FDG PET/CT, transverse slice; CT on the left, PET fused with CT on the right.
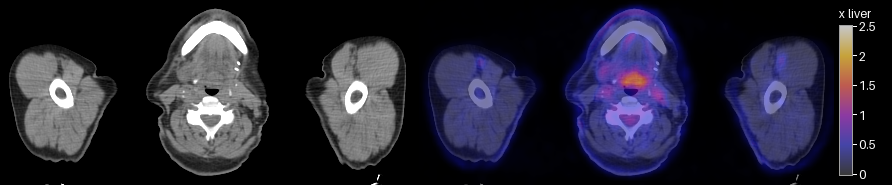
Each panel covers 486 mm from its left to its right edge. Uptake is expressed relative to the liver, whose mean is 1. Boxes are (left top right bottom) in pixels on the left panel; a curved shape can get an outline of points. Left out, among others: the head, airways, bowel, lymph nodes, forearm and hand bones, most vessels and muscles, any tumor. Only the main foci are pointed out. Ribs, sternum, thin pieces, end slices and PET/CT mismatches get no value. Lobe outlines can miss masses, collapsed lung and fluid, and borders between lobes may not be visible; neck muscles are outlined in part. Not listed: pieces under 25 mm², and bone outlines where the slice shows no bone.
Level of the middle cervical spine.
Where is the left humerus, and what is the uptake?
At (345 81 366 113); about 0.3 x liver.
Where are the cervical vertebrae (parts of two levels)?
At (203 97 216 101) and (187 103 232 139).
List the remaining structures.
Right humerus: (50 79 72 108); about 0.3 x liver
A focus of increased uptake lies at the level of the middle of the neck, near the midline, in front of the spine, at (204 74 226 85); up to 1.7 x liver.